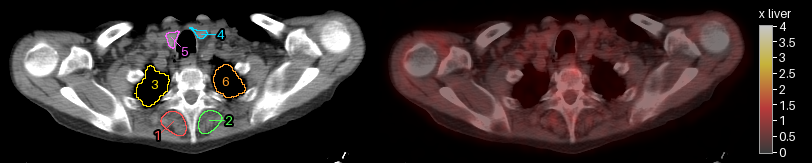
[18F]FDG PET/CT, transverse slice; CT on the left, PET fused with CT on the right.
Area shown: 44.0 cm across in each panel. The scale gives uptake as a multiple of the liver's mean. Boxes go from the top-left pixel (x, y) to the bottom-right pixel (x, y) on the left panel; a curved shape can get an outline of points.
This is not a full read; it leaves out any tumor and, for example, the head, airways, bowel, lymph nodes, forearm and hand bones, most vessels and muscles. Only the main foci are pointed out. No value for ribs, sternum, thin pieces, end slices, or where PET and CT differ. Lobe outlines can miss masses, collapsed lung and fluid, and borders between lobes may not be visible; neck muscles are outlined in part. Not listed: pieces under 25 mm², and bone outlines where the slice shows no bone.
Lower neck and top of the chest.
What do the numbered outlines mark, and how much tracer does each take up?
1: right deep back muscles, mean uptake 0.6 times the liver's
2: left deep back muscles, mean uptake 0.5 times the liver's
3: right upper lobe
4: left thyroid lobe
5: right thyroid lobe
6: left upper lobe
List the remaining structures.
Left clavicle: (254, 16) to (284, 35)
Right clavicle: (96, 25) to (127, 48)
Left humerus: (320, 23) to (349, 52); mean uptake 0.1 times the liver's
Right humerus: (25, 43) to (58, 76); mean uptake 0.2 times the liver's
Left scapula: outline (309, 68) (318, 68) (318, 74) (291, 97) (282, 110) (266, 118) (259, 113) (255, 120) (252, 119) (255, 100) (266, 81) (271, 83) (274, 90) (285, 93) and (286, 29) to (320, 54) and (275, 61) to (290, 76); mean uptake 0.4 times the liver's
Right scapula: outline (62, 87) (70, 88) (89, 108) (104, 116) (110, 116) (115, 111) (115, 105) (105, 92) (108, 90) (123, 104) (128, 125) (121, 119) (114, 119) (109, 129) (94, 124) (88, 111) (60, 93) and (59, 47) to (91, 74); mean uptake 0.4 times the liver's
Vertebrae (parts of two levels): (178, 70) to (204, 90) and outline (180, 90) (189, 105) (197, 101) (200, 92) (219, 105) (218, 108) (205, 107) (199, 112) (194, 124) (194, 141) (191, 140) (190, 126) (185, 115) (175, 108) (161, 108) (162, 104); mean uptake 0.7 times the liver's
Right ribs: (128, 71) to (143, 82) and (159, 91) to (172, 103) and (126, 97) to (138, 108)
Left ribs: (235, 64) to (248, 73) and (240, 89) to (254, 101) and (211, 93) to (227, 103)